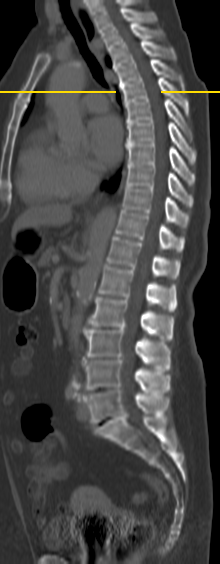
The yellow line on this side view shows where the following axial slice lies.
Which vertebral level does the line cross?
The line runs through the body of T5.
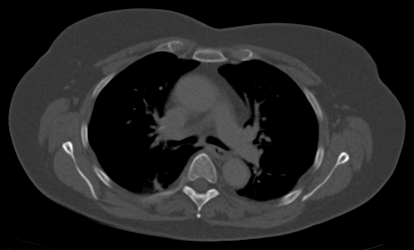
Transverse CT slice, bone window.
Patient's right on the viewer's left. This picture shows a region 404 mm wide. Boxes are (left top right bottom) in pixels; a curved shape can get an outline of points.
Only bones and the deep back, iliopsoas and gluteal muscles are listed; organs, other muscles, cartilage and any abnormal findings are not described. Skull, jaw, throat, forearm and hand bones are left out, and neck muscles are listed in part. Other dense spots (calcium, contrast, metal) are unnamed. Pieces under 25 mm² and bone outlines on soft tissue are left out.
| Structure | Location |
|---|---|
| T5 vertebra | (187 153 215 183) and (183 187 219 210) |
| left 2nd rib | (247 51 259 59) |
| left 3rd rib | (304 88 322 119) |
| left 4th rib | (315 147 323 169) |
| left 5th rib | (278 190 300 206) |
| right 2nd rib | (155 43 166 50) |
| right 3rd rib | (92 74 112 96) |
| right 4th rib | (81 122 86 147) |
| right 5th rib | (95 167 111 187) |
| right 6th rib | (151 177 185 200) |
| sternum | (193 49 225 61) |
| left scapula | (303 152 349 199) |
| right scapula | (62 141 95 196) |
| left deep back muscles | (204 199 240 218) |
| right deep back muscles | (161 196 194 215) |